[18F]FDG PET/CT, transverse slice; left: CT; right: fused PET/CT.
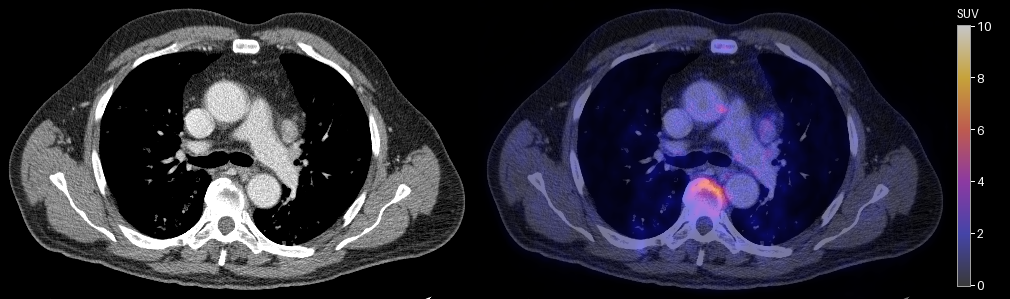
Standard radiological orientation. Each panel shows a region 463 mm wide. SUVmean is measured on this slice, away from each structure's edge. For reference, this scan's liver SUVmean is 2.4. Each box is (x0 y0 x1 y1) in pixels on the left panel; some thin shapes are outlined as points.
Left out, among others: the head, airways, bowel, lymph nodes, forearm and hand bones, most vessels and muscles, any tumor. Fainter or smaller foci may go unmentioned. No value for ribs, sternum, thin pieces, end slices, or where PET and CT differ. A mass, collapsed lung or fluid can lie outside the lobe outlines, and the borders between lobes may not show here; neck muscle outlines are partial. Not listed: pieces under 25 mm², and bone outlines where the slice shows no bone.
The slice passes through the chest.
Left lower lobe at (253 187 335 243). Right lower lobe, (119 172 209 239), SUVmean 1.0, below the liver. Left upper lobe, (281 55 371 216), SUVmean 0.6, well below the liver. Right upper lobe (101 53 217 206): SUVmean 0.5, well below the liver. Aorta, (205 83 244 122) and (247 173 280 208), SUVmean 1.8, below the liver. Pulmonary artery, (233 98 295 183) and (193 144 204 151), SUVmean 1.8, below the liver. Left deep back muscles (228 244 264 266): SUVmean 0.7. The right deep back muscles are at (182 241 218 263), SUVmean 0.9. Left scapula at outline 400,185 409,188 408,194 389,204 383,210 379,221 371,229 336,248 347,238 356,236 370,227 377,220 381,209 392,200. Right scapula at outline 56,173 63,175 73,203 94,225 107,230 115,240 90,224 72,206 66,194 51,179 51,176. Sternum: (233 39 258 53). The vertebrae (parts of two levels) are at (219 180 236 190) and outline 211,186 218,188 213,189 212,195 216,201 225,198 236,201 240,199 239,195 242,198 241,224 258,243 261,249 258,253 241,240 216,237 205,240 199,247 191,247 191,241 211,222 211,208 206,204 206,192 and (219 251 224 265), SUVmean 1.4. The right ribs are at (133 44 177 66) and (96 87 112 119) and (93 152 104 192) and outline 205,210 209,215 207,222 186,244 147,248 131,242 121,228 148,238 167,240 187,232. Left ribs at (299 44 352 83) and (370 116 378 152) and (344 193 364 225) and outline 245,214 270,241 312,249 311,254 287,256 264,250 244,224.
There is a focus of increased uptake in the chest, near the midline, next to the spine and the aorta (peak SUV 6.9 in this picture), at (213 177 249 207). At the edge of a vertebra, degenerative change or muscle can take up FDG; infection, inflammation or a tumor can look the same.